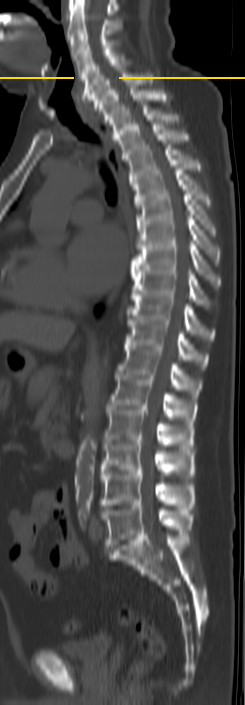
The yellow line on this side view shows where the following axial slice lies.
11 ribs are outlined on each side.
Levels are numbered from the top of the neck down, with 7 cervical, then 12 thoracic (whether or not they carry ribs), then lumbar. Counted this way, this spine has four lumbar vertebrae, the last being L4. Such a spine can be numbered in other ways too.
The slice is at C5.
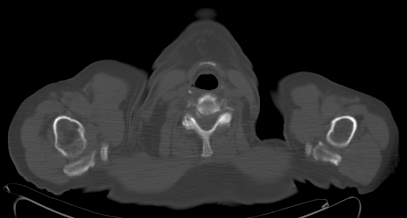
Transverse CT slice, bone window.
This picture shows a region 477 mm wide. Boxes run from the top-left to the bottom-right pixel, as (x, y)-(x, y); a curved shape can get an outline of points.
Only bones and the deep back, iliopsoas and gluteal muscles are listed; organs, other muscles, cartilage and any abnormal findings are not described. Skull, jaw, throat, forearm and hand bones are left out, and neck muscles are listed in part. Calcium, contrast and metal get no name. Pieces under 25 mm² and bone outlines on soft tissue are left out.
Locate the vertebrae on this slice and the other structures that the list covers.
C5 vertebra: (186, 95)-(232, 115). The part of C6 is at outline (226, 113) (229, 114) (228, 122) (218, 125) (208, 138) (211, 154) (202, 156) (203, 140) (193, 129) (186, 129) (182, 124) (184, 117) (189, 115) (202, 130) (208, 131) (219, 117). The left clavicle is at (306, 144)-(311, 153). Right clavicle at (99, 144)-(108, 160). The left humerus is at (326, 115)-(356, 148). Right humerus: (52, 115)-(88, 159). Left scapula: (313, 143)-(340, 164). The right scapula is at (64, 147)-(95, 176). Left deep back muscles (part): (213, 134)-(230, 156). Right deep back muscles (part): (172, 134)-(195, 159).